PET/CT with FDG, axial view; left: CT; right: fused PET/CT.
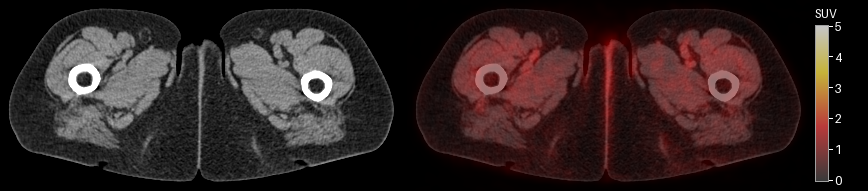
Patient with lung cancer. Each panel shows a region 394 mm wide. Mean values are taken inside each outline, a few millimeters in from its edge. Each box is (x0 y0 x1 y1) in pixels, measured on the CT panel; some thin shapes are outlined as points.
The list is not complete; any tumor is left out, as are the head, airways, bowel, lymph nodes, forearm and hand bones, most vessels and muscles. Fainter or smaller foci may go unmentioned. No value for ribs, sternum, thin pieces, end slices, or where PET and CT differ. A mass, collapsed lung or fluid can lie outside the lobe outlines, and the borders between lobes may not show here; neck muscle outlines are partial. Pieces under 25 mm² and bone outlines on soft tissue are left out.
Upper thighs.
[{"structure": "left gluteus maximus", "location": "(290 113 340 143)", "uptake": "SUVmean 0.7"}, {"structure": "right gluteus maximus", "location": "(59 108 112 144)", "uptake": "SUVmean 0.6"}, {"structure": "left femur", "location": "(301 70 332 101)", "uptake": "SUVmean 0.7"}, {"structure": "right femur", "location": "(68 63 100 94)", "uptake": "SUVmean 0.8"}]